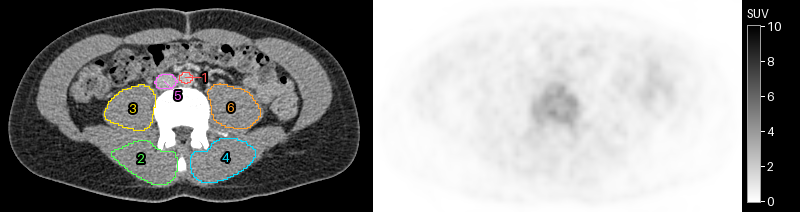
[18F]FDG PET/CT, axial slice; CT on the left, PET in inverted gray scale on the right.
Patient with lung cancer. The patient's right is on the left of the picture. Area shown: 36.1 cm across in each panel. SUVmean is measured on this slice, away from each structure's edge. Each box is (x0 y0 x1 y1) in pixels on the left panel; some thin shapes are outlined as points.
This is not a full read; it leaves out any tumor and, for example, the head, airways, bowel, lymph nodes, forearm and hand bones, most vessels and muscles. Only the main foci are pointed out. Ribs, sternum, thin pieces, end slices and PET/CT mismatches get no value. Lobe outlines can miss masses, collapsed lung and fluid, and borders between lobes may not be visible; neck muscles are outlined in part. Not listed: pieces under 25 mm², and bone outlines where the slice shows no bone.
Abdominal level.
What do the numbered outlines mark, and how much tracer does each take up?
1: aorta
2: right deep back muscles, SUVmean about 0.8
3: right psoas, SUVmean about 0.7
4: left deep back muscles, SUVmean about 0.8
5: inferior vena cava, SUVmean about 1.3
6: left psoas, SUVmean about 0.7
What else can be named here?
Vertebrae (parts of two levels): (154 88 209 148) and (167 138 173 145) and (191 138 200 147) and (178 158 184 168); SUVmean about 2.9